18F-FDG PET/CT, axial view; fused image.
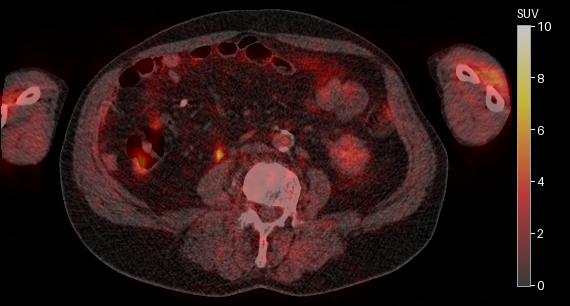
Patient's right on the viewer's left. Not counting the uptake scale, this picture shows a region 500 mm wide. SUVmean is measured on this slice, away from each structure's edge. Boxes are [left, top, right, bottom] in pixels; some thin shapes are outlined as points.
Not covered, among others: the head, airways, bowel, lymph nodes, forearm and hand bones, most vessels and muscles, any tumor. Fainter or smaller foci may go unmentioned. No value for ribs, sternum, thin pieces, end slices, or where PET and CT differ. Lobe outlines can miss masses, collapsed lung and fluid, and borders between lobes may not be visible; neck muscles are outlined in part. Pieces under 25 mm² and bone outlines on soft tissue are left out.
Abdomen.
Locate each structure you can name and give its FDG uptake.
[{"structure": "left kidney", "location": "[331, 135, 368, 174]", "uptake": "SUVmean 2.9"}, {"structure": "aorta", "location": "[272, 130, 293, 151]", "uptake": "SUVmean 2.2"}, {"structure": "inferior vena cava", "location": "[241, 143, 265, 151]"}, {"structure": "left deep back muscles", "location": "[271, 227, 337, 277]", "uptake": "SUVmean 1.4"}, {"structure": "right deep back muscles", "location": "[186, 223, 254, 276]", "uptake": "SUVmean 1.0"}, {"structure": "left psoas", "location": "[304, 169, 328, 212]", "uptake": "SUVmean 1.2"}, {"structure": "right psoas", "location": "[198, 163, 228, 205]", "uptake": "SUVmean 1.2"}, {"structure": "vertebrae (parts of two levels)", "location": "[243, 164, 299, 266] and [237, 213, 247, 228]", "uptake": "SUVmean 1.6"}]
A focus of increased uptake lies in or next to an elbow, forearm or hand, at [476, 67, 503, 88]; peak SUV 5.2 in this picture.
Further areas of uptake in the abdomen or pelvis: [137, 153, 146, 169] and [216, 148, 223, 160]; highest among them: peak SUV 7.2 in this picture.